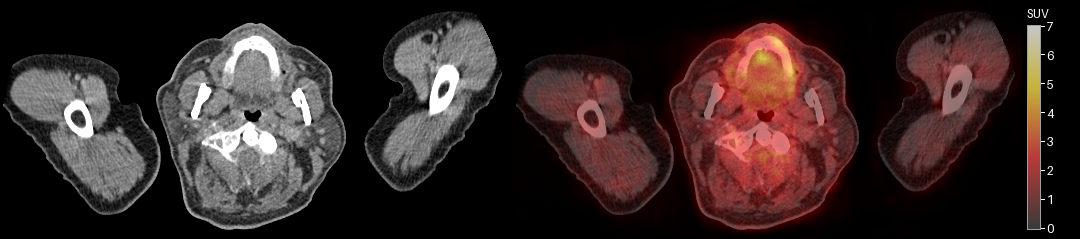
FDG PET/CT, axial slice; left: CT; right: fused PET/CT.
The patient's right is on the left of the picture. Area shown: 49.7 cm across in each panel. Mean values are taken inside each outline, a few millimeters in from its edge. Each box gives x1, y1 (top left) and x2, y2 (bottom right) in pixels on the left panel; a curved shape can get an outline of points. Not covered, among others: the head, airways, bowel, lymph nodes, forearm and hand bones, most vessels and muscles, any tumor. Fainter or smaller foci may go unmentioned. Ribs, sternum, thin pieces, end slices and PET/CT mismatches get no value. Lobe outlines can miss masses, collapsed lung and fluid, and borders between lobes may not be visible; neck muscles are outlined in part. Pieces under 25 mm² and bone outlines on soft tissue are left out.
Level of the upper cervical spine.
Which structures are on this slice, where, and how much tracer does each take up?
Left humerus x1=429 y1=65 x2=457 y2=115: SUVmean 0.8. Right humerus, x1=65 y1=100 x2=92 y2=138, SUVmean 1.1. The cervical vertebrae (parts of two levels) are at outline 246,124 250,126 240,131 239,141 233,149 227,151 227,157 216,147 201,143 220,131 227,133 239,130 and x1=243 y1=128 x2=257 y2=144 and x1=260 y1=131 x2=276 y2=150, SUVmean 2.2.
There is a focus of increased uptake at the level of the upper neck, over 4 cm in front of the spine, near the midline (peak SUV 5.1 in this picture), at x1=241 y1=50 x2=260 y2=63. A focus of increased uptake lies at the level of the upper neck, over 4 cm in front of the spine, at x1=260 y1=38 x2=268 y2=48; peak SUV 4.5 in this picture.